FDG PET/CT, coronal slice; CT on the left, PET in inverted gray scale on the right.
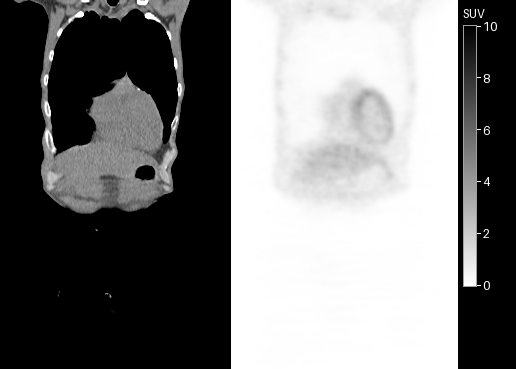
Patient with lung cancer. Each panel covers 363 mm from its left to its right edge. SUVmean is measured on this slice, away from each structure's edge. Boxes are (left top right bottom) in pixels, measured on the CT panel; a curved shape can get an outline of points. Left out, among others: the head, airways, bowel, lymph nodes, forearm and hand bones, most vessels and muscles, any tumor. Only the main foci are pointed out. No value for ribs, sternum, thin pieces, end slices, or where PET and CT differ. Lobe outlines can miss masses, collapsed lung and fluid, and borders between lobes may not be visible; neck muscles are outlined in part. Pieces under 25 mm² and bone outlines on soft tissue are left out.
The plane lies in the front part of the trunk.
On this slice:
Liver: (62 142 153 196); SUVmean 2.2
Right lower lobe: (58 144 63 147)
Right middle lobe: (48 69 105 145); SUVmean 0.3
Left upper lobe: outline 146,22 148,36 158,36 163,39 166,45 168,43 176,81 176,87 174,88 175,108 170,118 166,139 163,139 164,125 154,97 143,89 143,85 140,87 137,83 134,83 129,74 131,73 136,77 138,82 147,82 151,78 150,52 148,47 145,46 148,41 142,36 141,38 and (136 39 139 42); SUVmean 0.2
Right upper lobe: (52 21 94 68) and (104 77 112 83) and (82 60 85 72); SUVmean 0.2
Stomach: (132 165 156 179); SUVmean 0.9
Left thyroid lobe: (120 0 125 5)
Right thyroid lobe: (101 0 106 5)
Myocardium: (131 90 161 138); SUVmean 2.0
Left ventricle: (140 97 156 143); SUVmean 1.7
Right ventricle: (93 75 144 145); SUVmean 1.8
Left clavicle: (137 0 147 5)
Right clavicle: (81 0 87 1)
Right ribs: (69 11 82 21) and (56 28 61 35) and (49 51 53 61) and (44 75 47 85) and (44 103 49 115) and (45 131 53 149)
Left ribs: (145 13 159 21) and (167 32 170 38) and (174 58 176 68) and (178 84 180 95) and (171 116 177 128)